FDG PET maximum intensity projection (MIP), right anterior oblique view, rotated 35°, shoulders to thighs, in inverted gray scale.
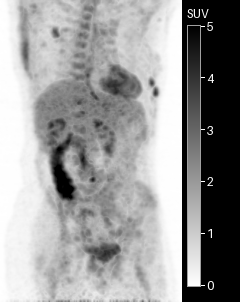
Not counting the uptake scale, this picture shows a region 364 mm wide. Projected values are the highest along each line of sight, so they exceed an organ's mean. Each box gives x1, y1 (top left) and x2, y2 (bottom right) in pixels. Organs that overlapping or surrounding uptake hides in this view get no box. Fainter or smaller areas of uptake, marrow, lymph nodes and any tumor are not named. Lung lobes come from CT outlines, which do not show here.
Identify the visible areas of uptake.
From top to bottom:
Heart: x1=79 y1=55 x2=143 y2=101; peak SUV 4.3 in this picture
Liver: x1=33 y1=78 x2=147 y2=158; projected value about SUV 2.3
Right kidney: x1=39 y1=112 x2=74 y2=168; peak SUV 4.2 in this picture
Left kidney: x1=87 y1=110 x2=120 y2=161; peak SUV 4.3 in this picture
Urinary bladder: x1=80 y1=241 x2=121 y2=264; peak SUV 4.2 in this picture
Focal uptake in the right lung field, in or next to the right lower lobe, at x1=51 y1=28 x2=59 y2=36: peak SUV 3.4 in this picture. Focal uptake in the chest, right of the midline, at x1=22 y1=41 x2=28 y2=60: peak SUV 3.3 in this picture.
There is also increased uptake at x1=51 y1=145 x2=75 y2=200 on this projection (peak above SUV 5, the top of the scale).